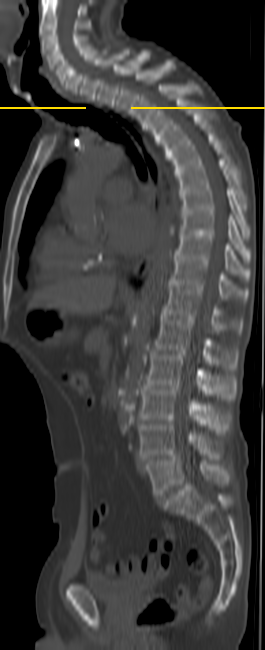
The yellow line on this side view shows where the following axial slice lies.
Level: T3.
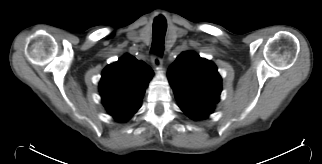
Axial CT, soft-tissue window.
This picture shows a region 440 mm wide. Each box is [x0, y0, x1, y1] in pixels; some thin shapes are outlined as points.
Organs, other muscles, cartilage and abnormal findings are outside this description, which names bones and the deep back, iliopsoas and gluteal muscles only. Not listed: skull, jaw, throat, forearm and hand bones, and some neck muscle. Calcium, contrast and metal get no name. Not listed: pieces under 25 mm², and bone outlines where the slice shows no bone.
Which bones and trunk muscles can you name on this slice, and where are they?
Labeled structures:
Part of T2: [152, 73, 166, 84]
T3: [148, 86, 170, 101]
Part of T4: outline 149,104 153,104 153,113 157,117 164,113 164,104 168,104 168,108 176,115 163,126 161,136 159,129 149,120 137,119 148,110
Part of T5: [176, 125, 183, 131] and [136, 129, 141, 132]
Left rib 1: [200, 53, 211, 59]
Left rib 2: [218, 69, 225, 77]
Left rib 3: [221, 90, 225, 99]
Left rib 4: [210, 112, 220, 120] and [171, 103, 179, 111]
Left rib 5: [187, 125, 194, 130]
Right rib 1: [107, 56, 117, 63]
Right rib 2: [92, 75, 100, 83]
Right rib 3: [94, 94, 100, 102]
Right rib 4: [100, 114, 111, 122] and [134, 102, 146, 118]
Right rib 5: [126, 129, 132, 132]
Left clavicle: [201, 25, 221, 35]
Right clavicle: [89, 29, 107, 41]
Left humerus: [263, 31, 298, 69]
Right humerus: [25, 30, 57, 64]
Left scapula: outline 259,58 264,58 277,70 278,74 266,80 251,109 238,122 228,125 220,132 227,122 255,98 259,86 255,66 and [250, 39, 261, 55]
Right scapula: outline 64,40 70,44 72,50 72,60 63,82 65,95 97,127 99,134 92,125 73,113 54,82 53,73 45,70 47,64 62,53
Left paraspinal muscles: [164, 121, 181, 139]
Right paraspinal muscles: [137, 122, 157, 140]